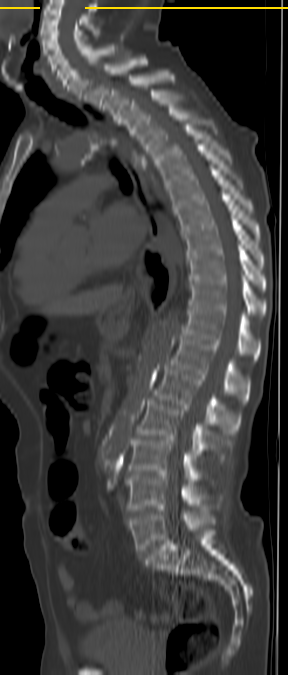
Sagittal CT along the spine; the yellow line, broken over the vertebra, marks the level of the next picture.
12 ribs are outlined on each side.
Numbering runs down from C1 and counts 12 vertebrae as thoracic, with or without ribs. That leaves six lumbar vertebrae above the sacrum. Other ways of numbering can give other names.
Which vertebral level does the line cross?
The line runs through the body of C2.
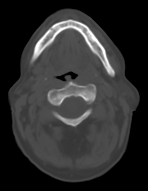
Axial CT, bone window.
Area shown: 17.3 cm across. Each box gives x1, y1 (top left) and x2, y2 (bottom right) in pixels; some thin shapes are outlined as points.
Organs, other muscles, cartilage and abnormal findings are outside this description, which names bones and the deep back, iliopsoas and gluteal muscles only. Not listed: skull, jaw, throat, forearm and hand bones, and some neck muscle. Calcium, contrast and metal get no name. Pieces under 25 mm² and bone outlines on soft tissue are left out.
Part of C1: x1=53 y1=110 x2=90 y2=125. The C2 vertebra is at x1=47 y1=82 x2=95 y2=105.